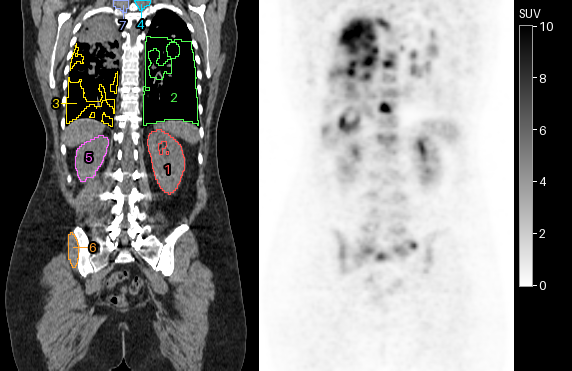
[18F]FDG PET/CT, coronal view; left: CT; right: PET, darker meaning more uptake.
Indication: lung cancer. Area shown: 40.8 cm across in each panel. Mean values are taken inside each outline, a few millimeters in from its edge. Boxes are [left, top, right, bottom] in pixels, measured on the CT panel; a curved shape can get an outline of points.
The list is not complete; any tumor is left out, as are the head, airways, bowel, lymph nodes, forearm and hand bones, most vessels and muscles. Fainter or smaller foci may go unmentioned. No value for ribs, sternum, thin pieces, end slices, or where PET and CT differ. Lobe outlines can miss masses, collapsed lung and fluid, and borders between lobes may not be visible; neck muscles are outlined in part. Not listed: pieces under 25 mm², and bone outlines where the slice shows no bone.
The plane lies in the back part of the trunk.
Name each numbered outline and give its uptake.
1: left kidney, mean SUV 2.6
2: lower lobe of the left lung, mean SUV 0.9
3: lower lobe of the right lung, mean SUV 1.7
4: left paraspinal muscles, mean SUV 1.2
5: right kidney, mean SUV 2.8
6: right gluteus medius, mean SUV 0.8
7: right paraspinal muscles, mean SUV 1.3
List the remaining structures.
Liver: [65, 120, 104, 145]; mean SUV 2.3
Upper lobe of the left lung: [147, 9, 189, 40]; mean SUV 1.0
Spleen: [154, 122, 199, 143]; mean SUV 2.3
Left gluteus maximus: [157, 262, 213, 370]; mean SUV 0.6
Right gluteus maximus: [40, 251, 98, 370]; mean SUV 0.5
Left gluteus medius: [174, 232, 196, 280]; mean SUV 0.7
Left iliac bone: outline 185,223 188,228 178,236 173,244 172,271 170,274 164,274 159,269 156,269 159,257 162,254 162,247 171,232; mean SUV 1.7
Right iliac bone: [74, 227, 92, 276]; mean SUV 2.6
Sacrum: [131, 234, 161, 269] and [89, 238, 116, 271] and [115, 251, 133, 261]; mean SUV 2.6 away from the foci
Left scapula: outline 201,4 204,6 202,18 205,24 207,39 209,76 206,74 207,45 204,24 198,13 194,10 192,12 192,9 188,6 195,7; mean SUV 1.3
Right scapula: outline 60,11 67,11 69,18 61,24 56,39 52,66 54,85 51,87 49,85 51,54 57,36; mean SUV 1.2
Vertebrae (parts of 16 levels): [129, 4, 136, 10] and [125, 6, 151, 21] and [115, 9, 122, 16] and [122, 21, 130, 27] and [138, 21, 142, 29] and [125, 34, 128, 46] and [134, 36, 140, 48] and [122, 47, 138, 59] and [122, 60, 138, 72] and [121, 73, 138, 85] and [121, 86, 138, 98] and [119, 101, 138, 115] and [119, 114, 137, 128] and [117, 131, 122, 141] and [131, 131, 138, 143] and [117, 150, 120, 158] and [133, 150, 136, 158] and [113, 169, 121, 181] and [133, 171, 137, 179] and outline 115,185 118,187 118,196 120,196 120,193 123,195 119,213 117,213 117,199 114,194 105,199 99,196 106,191 111,193 and [129, 187, 139, 213] and [112, 204, 116, 213] and outline 135,206 139,213 142,214 144,212 145,216 144,218 138,218 136,216 131,226 131,223 127,218 127,214 132,215 and [112, 214, 122, 229] and [127, 221, 138, 237] and [141, 225, 150, 231] and [110, 229, 119, 239]; mean SUV 3.2 outside the foci
Right ribs: outline 101,7 109,7 111,9 111,12 106,12 105,10 104,12 103,10 99,10 98,12 94,12 93,14 90,14 89,16 84,18 84,15 88,11 92,11 93,9 100,9 and [115, 21, 119, 23] and [73, 24, 80, 33] and [122, 32, 125, 36] and [70, 37, 75, 46] and [66, 51, 71, 59] and [65, 66, 69, 74] and [63, 81, 65, 89] and [62, 97, 65, 106] and [61, 118, 64, 126] and [113, 133, 116, 140] and [61, 144, 64, 153] and [68, 174, 69, 181]
Left ribs: outline 157,4 162,4 163,6 173,6 174,7 177,7 177,8 179,9 181,14 179,14 178,12 176,12 175,10 173,10 172,8 167,8 166,6 162,6 161,8 156,8 155,10 153,10 152,12 151,7 156,6 and [145, 21, 149, 25] and [187, 24, 192, 31] and [141, 32, 144, 38] and [192, 41, 196, 48] and [140, 45, 142, 51] and [195, 56, 199, 63] and [197, 71, 200, 80] and [197, 86, 200, 95] and [198, 105, 201, 113] and [200, 127, 202, 136] and [198, 154, 201, 162]
On PET there is increased uptake at [157, 139, 167, 160] and [166, 169, 170, 173], in or next to the left kidney (brightest of these: SUV up to 8.5 here). On PET there is increased uptake at [93, 146, 98, 156], in or next to the right kidney (SUV up to 5.7 here).
A focus of increased uptake lies in the spine, at [118, 101, 133, 113]; peak above the display maximum of SUV 10. An area of increased uptake lies in the chest, right of the midline, next to the lower lobe of the right lung, covering [70, 15, 136, 98]; peak above the display maximum of SUV 10. There is a focus of increased uptake in the chest, right of the midline, next to the lower lobe of the right lung and the liver (SUV up to 9.0 here), at [79, 107, 100, 134]. There is a focus of increased uptake in the sacrum (SUV up to 6.9 here), at [117, 253, 126, 259]. Focal uptake in the left lung field, in or next to the lower lobe of the left lung, at [151, 51, 157, 59]: SUV up to 5.8 here. Focal uptake at the edge of the sacrum, at [104, 247, 113, 254]: SUV up to 5.3 here.
Further areas of uptake in the abdomen or pelvis: [64, 127, 66, 130]; SUV up to 4.2 here.